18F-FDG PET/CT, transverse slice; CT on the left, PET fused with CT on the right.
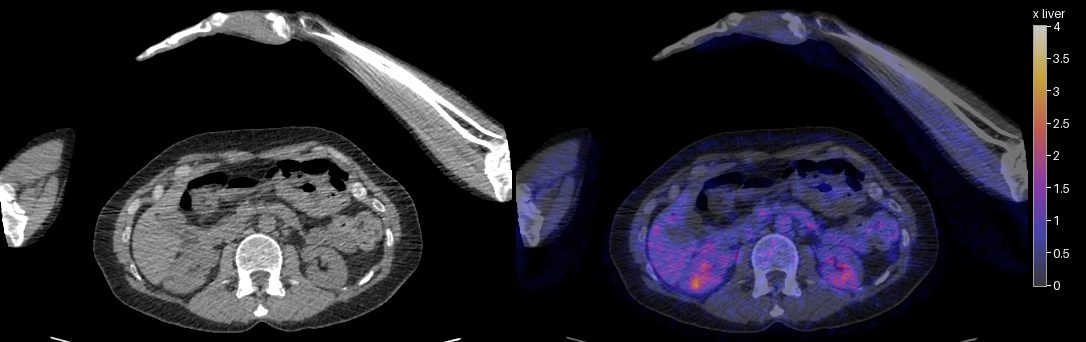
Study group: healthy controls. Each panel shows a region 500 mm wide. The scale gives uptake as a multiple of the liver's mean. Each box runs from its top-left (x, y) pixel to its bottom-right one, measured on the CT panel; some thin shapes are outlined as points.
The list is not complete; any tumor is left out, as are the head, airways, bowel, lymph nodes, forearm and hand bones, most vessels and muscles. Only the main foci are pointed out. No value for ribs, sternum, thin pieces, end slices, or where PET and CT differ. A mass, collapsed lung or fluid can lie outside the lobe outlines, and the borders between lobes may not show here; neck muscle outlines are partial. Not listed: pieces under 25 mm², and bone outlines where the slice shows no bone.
Abdominal level.
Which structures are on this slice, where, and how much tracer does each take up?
The gallbladder is at (158, 210) to (185, 231), mean uptake 0.2 times the liver's. Left kidney, (305, 247) to (349, 288), mean uptake 1.1 times the liver's. Right kidney (163, 250) to (215, 294): mean uptake 1.5 times the liver's. Liver (132, 173) to (192, 285): mean uptake on this slice 0.8 times the whole liver's mean. Stomach at (259, 178) to (271, 191). The aorta is at (258, 215) to (277, 232), mean uptake 1.0 times the liver's. Inferior vena cava at (226, 226) to (241, 240). The left deep back muscles are at (271, 285) to (328, 320), mean uptake 0.2 times the liver's. Right deep back muscles (192, 290) to (254, 321): mean uptake 0.3 times the liver's. Left psoas, (284, 245) to (299, 275), mean uptake 0.3 times the liver's. Right psoas, (220, 247) to (234, 277), mean uptake 0.4 times the liver's. Left humerus, (488, 155) to (511, 199), mean uptake 0.1 times the liver's. Right humerus (0, 195) to (26, 244): mean uptake 0.3 times the liver's. The vertebrae (parts of two levels) are at (235, 234) to (283, 297) and (246, 287) to (254, 294) and (266, 287) to (274, 294) and (255, 305) to (267, 315), mean uptake 0.8 times the liver's. Right ribs: (123, 228) to (130, 240) and (131, 265) to (140, 280). Left ribs at (361, 188) to (365, 193) and (374, 201) to (384, 210) and (388, 231) to (393, 246) and (360, 271) to (371, 284).
Increased uptake in or close to the right kidney lies at (175, 277) to (184, 288); peak uptake 2.9 times the liver's mean.